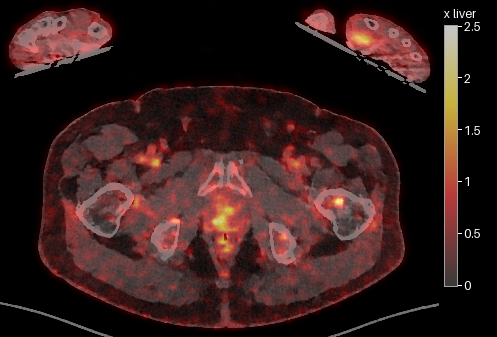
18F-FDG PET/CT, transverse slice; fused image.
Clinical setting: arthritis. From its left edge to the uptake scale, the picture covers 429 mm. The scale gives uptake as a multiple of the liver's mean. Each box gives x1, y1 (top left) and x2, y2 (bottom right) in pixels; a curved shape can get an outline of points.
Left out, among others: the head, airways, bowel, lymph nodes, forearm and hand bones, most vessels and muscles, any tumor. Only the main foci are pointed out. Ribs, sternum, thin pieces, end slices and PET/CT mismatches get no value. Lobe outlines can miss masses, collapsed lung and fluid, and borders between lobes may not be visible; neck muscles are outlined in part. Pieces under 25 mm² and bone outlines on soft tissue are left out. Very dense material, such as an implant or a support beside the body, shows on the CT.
Pelvis.
The left gluteus maximus is at x1=246 y1=236 x2=376 y2=303, mean uptake 0.2 times the liver's. Right gluteus maximus x1=71 y1=233 x2=198 y2=303: mean uptake 0.2 times the liver's. The left iliopsoas is at x1=314 y1=170 x2=334 y2=186, mean uptake 0.2 times the liver's. Right iliopsoas, x1=111 y1=162 x2=133 y2=181, mean uptake 0.2 times the liver's. The left ischium is at x1=269 y1=221 x2=297 y2=265, mean uptake 0.6 times the liver's. The left pubic bone is at x1=227 y1=160 x2=251 y2=199, mean uptake 0.6 times the liver's. Right ischium, x1=151 y1=220 x2=179 y2=260, mean uptake 0.5 times the liver's. The right pubic bone is at x1=198 y1=161 x2=223 y2=196, mean uptake 0.6 times the liver's. The left femur is at x1=315 y1=188 x2=374 y2=239, mean uptake 0.4 times the liver's. Right femur, x1=77 y1=183 x2=133 y2=236, mean uptake 0.3 times the liver's.